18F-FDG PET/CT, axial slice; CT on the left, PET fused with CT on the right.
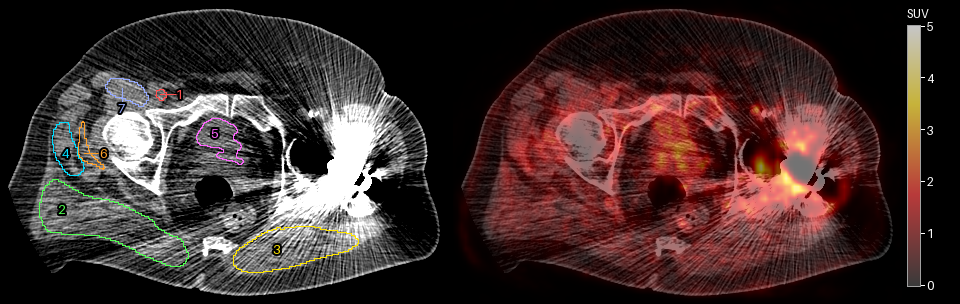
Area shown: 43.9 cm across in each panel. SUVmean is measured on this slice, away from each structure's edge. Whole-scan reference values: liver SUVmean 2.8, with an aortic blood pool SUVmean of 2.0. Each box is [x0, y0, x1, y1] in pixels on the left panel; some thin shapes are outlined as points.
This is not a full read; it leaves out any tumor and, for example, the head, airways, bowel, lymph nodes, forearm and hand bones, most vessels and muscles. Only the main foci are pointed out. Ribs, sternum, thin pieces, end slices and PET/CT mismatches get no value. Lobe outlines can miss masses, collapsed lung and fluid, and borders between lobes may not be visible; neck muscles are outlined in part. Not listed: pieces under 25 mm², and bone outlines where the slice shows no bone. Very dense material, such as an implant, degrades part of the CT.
Pelvic level.
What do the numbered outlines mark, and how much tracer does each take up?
1: right external iliac or femoral vein
2: right gluteus maximus, SUVmean about 0.8
3: left gluteus maximus, SUVmean about 0.8
4: right gluteus medius, SUVmean about 1.3
5: urinary bladder, peak SUV 3.0 in this picture
6: right gluteus minimus
7: right iliopsoas, SUVmean about 1.0
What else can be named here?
Right external iliac or femoral artery: [149, 82, 157, 92]
Left hip bone: outline 235,95 260,96 285,132 289,160 295,171 328,195 326,205 308,214 275,215 284,152 282,136 274,126 269,131 261,131 245,117 232,114; SUVmean about 1.6
Right hip bone: outline 218,93 228,96 225,114 212,111 201,115 197,120 179,126 169,136 158,175 160,194 136,183 116,166 115,158 137,155 150,139 154,139 153,142 158,140 158,129 145,115 145,110 178,109 199,95; SUVmean about 1.2
Sacrum: [201, 236, 235, 255]; SUVmean about 0.7
Left femur: [324, 149, 379, 216]; SUVmean about 1.0
Right femur: [102, 111, 153, 160]; SUVmean about 0.6